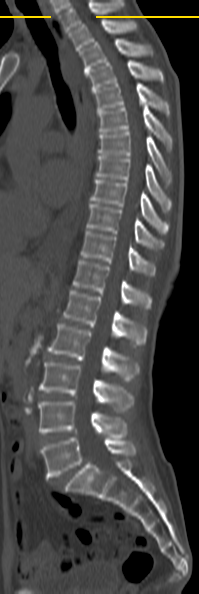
The yellow line on this side view shows where the following axial slice lies.
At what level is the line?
Level: T1.
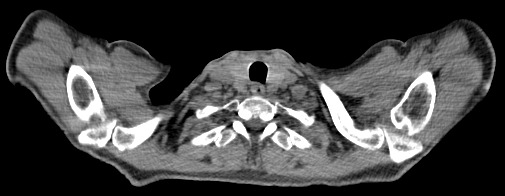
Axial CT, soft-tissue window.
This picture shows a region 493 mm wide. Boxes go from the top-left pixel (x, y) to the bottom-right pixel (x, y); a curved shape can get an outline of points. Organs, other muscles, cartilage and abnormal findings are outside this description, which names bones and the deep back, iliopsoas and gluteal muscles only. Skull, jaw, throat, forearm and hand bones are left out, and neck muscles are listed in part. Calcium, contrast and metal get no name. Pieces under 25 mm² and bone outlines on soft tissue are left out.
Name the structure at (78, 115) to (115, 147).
Right scapula.
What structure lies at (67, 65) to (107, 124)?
Right humerus.
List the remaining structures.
Right 1st rib: (197, 107) to (217, 117)
T1 vertebra: (238, 98) to (274, 120) and (235, 126) to (250, 139) and (258, 129) to (273, 140)
Right clavicle: (112, 116) to (160, 149)
Left humerus: (391, 71) to (434, 136)
Left deep back muscles: (258, 143) to (287, 168)
Part of T2: (272, 132) to (291, 149) and (215, 129) to (234, 145) and (234, 121) to (243, 128) and (266, 124) to (276, 129)
Left scapula: (381, 126) to (420, 162)
Left clavicle: outline (321, 83) (336, 95) (357, 127) (380, 128) (384, 139) (380, 146) (359, 145) (338, 129)
Right deep back muscles: (218, 140) to (248, 165)
Left 1st rib: (285, 110) to (313, 125)
Right 2nd rib: (192, 126) to (223, 144)
Left 2nd rib: (286, 129) to (309, 147)